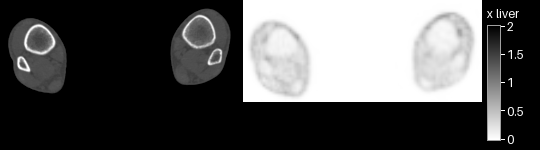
PET/CT with FDG, axial slice (bone window); CT on the left, PET in inverted gray scale on the right.
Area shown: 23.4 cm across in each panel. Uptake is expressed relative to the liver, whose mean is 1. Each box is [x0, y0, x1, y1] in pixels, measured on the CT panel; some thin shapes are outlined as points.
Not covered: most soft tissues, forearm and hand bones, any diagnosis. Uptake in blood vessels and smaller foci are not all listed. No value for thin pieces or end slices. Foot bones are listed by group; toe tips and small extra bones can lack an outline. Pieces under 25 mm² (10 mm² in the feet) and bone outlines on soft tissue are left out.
The slice passes through the lower legs.
[{"structure": "left fibula", "location": "[207, 48, 222, 65]"}, {"structure": "right fibula", "location": "[16, 56, 30, 72]"}, {"structure": "left tibia", "location": "[181, 14, 215, 50]", "uptake": "mean uptake 0.1 times the liver's"}, {"structure": "right tibia", "location": "[23, 24, 55, 55]", "uptake": "mean uptake 0.1 times the liver's"}]